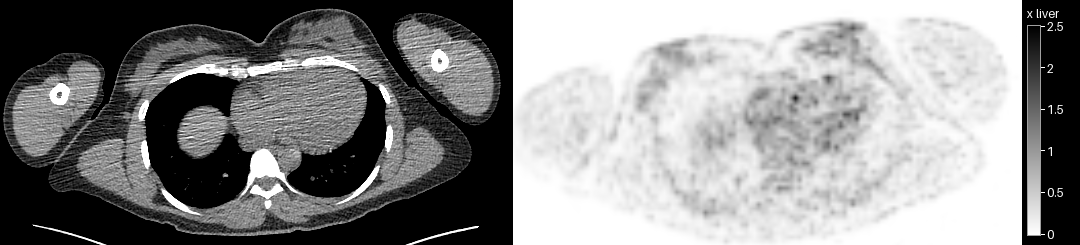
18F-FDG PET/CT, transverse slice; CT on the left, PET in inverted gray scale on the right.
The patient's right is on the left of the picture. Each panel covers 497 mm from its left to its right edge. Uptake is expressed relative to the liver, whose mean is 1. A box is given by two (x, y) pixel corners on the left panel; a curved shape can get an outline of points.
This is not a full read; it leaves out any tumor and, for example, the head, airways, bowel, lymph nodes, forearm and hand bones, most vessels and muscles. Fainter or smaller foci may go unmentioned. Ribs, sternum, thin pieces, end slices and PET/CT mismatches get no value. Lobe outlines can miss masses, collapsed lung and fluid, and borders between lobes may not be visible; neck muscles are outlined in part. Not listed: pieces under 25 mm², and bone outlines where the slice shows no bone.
Lower chest and upper abdomen.
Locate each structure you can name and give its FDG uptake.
Structures:
Liver: (186, 114)-(217, 146)
Left lower lobe: (288, 123)-(386, 197); mean uptake 0.3 times the liver's
Right lower lobe: (146, 106)-(251, 208); mean uptake 0.3 times the liver's
Right middle lobe: (147, 72)-(237, 117); mean uptake 0.2 times the liver's
Left upper lobe: (361, 78)-(386, 123)
Myocardium: outline (338, 73) (354, 76) (364, 87) (367, 98) (364, 114) (345, 140) (327, 149) (308, 151) (300, 146) (297, 138) (306, 142) (323, 142) (345, 131) (357, 111) (357, 88) (348, 80) (332, 81) (290, 124) (284, 120) (284, 115) (309, 88); mean uptake 0.8 times the liver's
Left atrium: (284, 128)-(294, 135)
Right atrium: (232, 92)-(282, 138); mean uptake 0.9 times the liver's
Left ventricle: (291, 81)-(357, 141); mean uptake 0.8 times the liver's
Right ventricle: (261, 68)-(337, 117); mean uptake 0.8 times the liver's
Aorta: (279, 149)-(301, 171); mean uptake 0.7 times the liver's
Inferior vena cava: (242, 134)-(263, 146)
Left deep back muscles: (272, 195)-(313, 217); mean uptake 0.4 times the liver's
Right deep back muscles: (228, 196)-(263, 221); mean uptake 0.4 times the liver's
Left humerus: (431, 49)-(448, 71); mean uptake 0.2 times the liver's
Right humerus: (49, 83)-(69, 104); mean uptake 0.3 times the liver's
Sternum: (245, 62)-(283, 75)
Vertebrae (parts of two levels): (251, 150)-(280, 177) and (251, 187)-(282, 197) and (264, 201)-(270, 208)
Right ribs: (171, 64)-(211, 81) and (138, 102)-(146, 120) and (141, 141)-(148, 167) and (243, 176)-(252, 193) and (163, 190)-(199, 214)
Left ribs: (326, 56)-(356, 71) and (380, 87)-(390, 103) and (386, 127)-(391, 151) and (338, 167)-(377, 203) and (280, 174)-(295, 192)